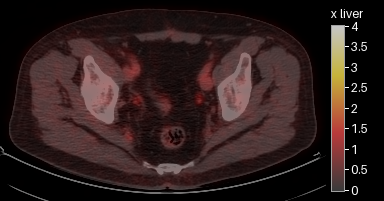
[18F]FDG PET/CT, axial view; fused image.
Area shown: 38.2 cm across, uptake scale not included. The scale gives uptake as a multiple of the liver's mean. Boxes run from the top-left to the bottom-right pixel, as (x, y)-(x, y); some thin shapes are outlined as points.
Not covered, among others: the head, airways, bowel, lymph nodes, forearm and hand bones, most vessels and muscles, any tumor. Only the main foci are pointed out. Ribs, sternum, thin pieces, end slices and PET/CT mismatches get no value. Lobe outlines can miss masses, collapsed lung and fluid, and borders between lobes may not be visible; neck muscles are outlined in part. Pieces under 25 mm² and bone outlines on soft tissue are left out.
Pelvic level.
The left external iliac artery is at (199, 63)-(211, 77). The right external iliac artery is at (132, 64)-(138, 74). The left external iliac vein is at (199, 75)-(211, 90). Right external iliac vein at (123, 68)-(132, 81). Left gluteus maximus outline (291, 110) (292, 131) (285, 142) (218, 168) (205, 170) (200, 167) (215, 151): mean uptake 0.3 times the liver's. Right gluteus maximus outline (36, 109) (104, 145) (123, 152) (138, 163) (142, 170) (129, 172) (104, 166) (50, 144) (41, 134): mean uptake 0.3 times the liver's. Left gluteus medius, (247, 53)-(296, 124), mean uptake 0.3 times the liver's. Right gluteus medius (31, 59)-(67, 117): mean uptake 0.3 times the liver's. Left gluteus minimus (246, 53)-(271, 114): mean uptake 0.2 times the liver's. Right gluteus minimus, (59, 59)-(88, 115), mean uptake 0.3 times the liver's. Left iliopsoas, outline (247, 38) (256, 40) (256, 48) (243, 52) (232, 72) (226, 77) (220, 81) (213, 80) (213, 69) (232, 48), mean uptake 0.3 times the liver's. Right iliopsoas outline (81, 42) (91, 44) (108, 55) (119, 66) (121, 78) (118, 81) (111, 79) (92, 57) (76, 53) (74, 46): mean uptake 0.4 times the liver's. Left ilium and acetabulum, (218, 53)-(251, 120), mean uptake 0.4 times the liver's. Right ilium and acetabulum (82, 56)-(118, 123): mean uptake 0.5 times the liver's. Sacrum: (143, 162)-(193, 173).